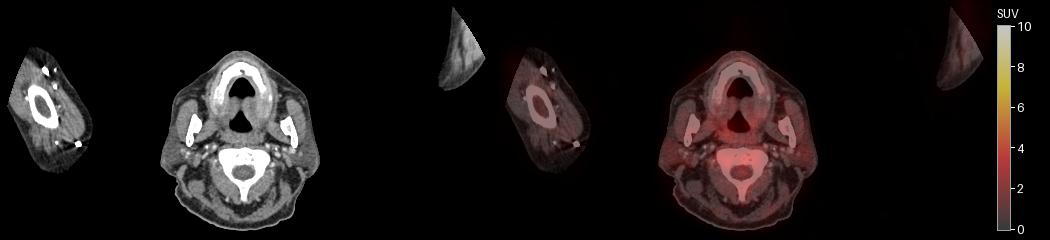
PET/CT with FDG, axial slice; CT on the left, PET fused with CT on the right.
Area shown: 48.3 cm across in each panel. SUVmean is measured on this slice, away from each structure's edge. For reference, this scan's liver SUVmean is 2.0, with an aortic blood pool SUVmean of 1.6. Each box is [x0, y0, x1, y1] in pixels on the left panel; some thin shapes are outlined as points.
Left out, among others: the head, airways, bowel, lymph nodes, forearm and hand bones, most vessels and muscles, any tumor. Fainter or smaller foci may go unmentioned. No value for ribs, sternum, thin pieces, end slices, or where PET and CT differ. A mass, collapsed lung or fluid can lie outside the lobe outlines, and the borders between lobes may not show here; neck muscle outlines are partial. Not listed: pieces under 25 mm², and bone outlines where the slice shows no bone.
Level of the upper cervical spine.
Right humerus, [26, 84, 57, 128], mean SUV 1.0. Cervical vertebra [219, 147, 269, 200]: mean SUV 2.6.